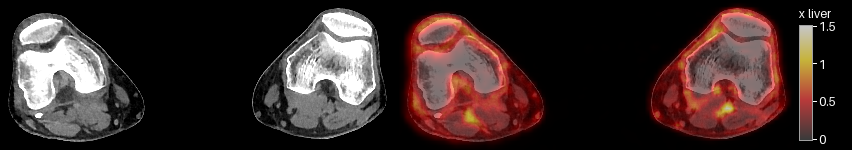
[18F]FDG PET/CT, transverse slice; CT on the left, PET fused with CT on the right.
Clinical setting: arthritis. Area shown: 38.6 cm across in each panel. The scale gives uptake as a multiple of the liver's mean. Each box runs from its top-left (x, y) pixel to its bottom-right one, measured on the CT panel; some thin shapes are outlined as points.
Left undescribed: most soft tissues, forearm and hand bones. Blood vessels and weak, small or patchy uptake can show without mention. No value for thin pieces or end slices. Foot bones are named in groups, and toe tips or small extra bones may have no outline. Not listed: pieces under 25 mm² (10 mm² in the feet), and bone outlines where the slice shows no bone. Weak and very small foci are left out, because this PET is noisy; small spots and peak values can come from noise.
Knee region.
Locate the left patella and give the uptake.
At (323, 12) to (371, 35); mean uptake 0.2 times the liver's.
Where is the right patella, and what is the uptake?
At (19, 18) to (61, 43); mean uptake 0.2 times the liver's.
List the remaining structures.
Left femur: (286, 32) to (376, 104); mean uptake 0.1 times the liver's
Right femur: (17, 36) to (104, 111); mean uptake 0.1 times the liver's
There is a focus of increased uptake in the left knee region (peak uptake 1.4 times the liver's mean), at (318, 103) to (334, 115). A blood vessel, other physiologic uptake, inflammation or a lesion can look like this.